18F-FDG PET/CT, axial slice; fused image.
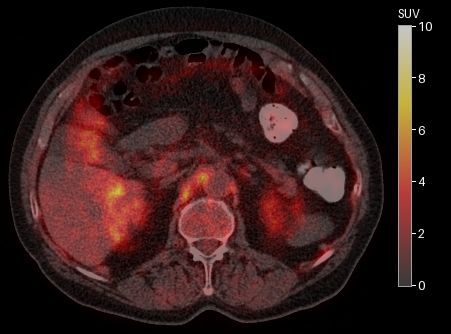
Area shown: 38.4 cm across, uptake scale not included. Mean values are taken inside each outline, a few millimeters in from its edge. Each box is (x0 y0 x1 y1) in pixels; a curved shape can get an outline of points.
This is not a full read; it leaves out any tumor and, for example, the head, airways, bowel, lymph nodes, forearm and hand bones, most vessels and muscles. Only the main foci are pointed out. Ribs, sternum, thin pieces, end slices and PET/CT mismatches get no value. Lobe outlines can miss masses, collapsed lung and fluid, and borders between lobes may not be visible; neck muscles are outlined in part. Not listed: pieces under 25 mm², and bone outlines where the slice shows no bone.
Abdominal level.
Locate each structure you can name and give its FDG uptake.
Outlined structures:
- Left adrenal gland: (241 168 253 183)
- Gallbladder: (50 127 119 167); SUVmean 1.5 away from the focus
- Liver: (38 153 142 264); SUVmean 1.9 away from the foci
- Pancreas: (267 161 296 195) and (226 131 242 143) and (214 125 223 130); SUVmean 1.6
- Spleen: (289 216 331 246)
- Stomach: (138 117 183 143); SUVmean 0.8
- Aorta: (203 168 233 196); SUVmean 1.6 away from the focus
- Inferior vena cava: (161 176 176 186)
- Portal and splenic vein: (144 161 176 175) and (257 161 268 170); SUVmean 2.1
- Left deep back muscles: (215 259 291 304); SUVmean 0.9
- Right deep back muscles: (123 264 202 306); SUVmean 1.0
- Right psoas: (167 230 176 244)
- Vertebra: (178 197 234 241) and outline 220,247 228,249 223,251 222,258 215,260 211,265 209,283 213,290 206,293 204,264 200,260 194,260 190,248 209,256; SUVmean 2.3
- Right ribs: (30 191 37 216) and (77 267 105 280)
- Left ribs: (332 123 340 130) and (354 170 360 193) and (314 250 333 266)
Increased uptake in the liver covers (104 180 124 242) (peak SUV 6.9 in this picture). A focus of increased uptake lies at the edge of the aorta, at (196 172 208 186); peak SUV 6.3 in this picture. There is a focus of increased uptake in the gallbladder (peak SUV 4.8 in this picture), at (80 130 98 160). Focal uptake in the liver, at (133 200 139 207): peak SUV 4.8 in this picture.
Further areas of uptake in the abdomen or pelvis: (182 187 191 201); peak SUV 6.2 in this picture.